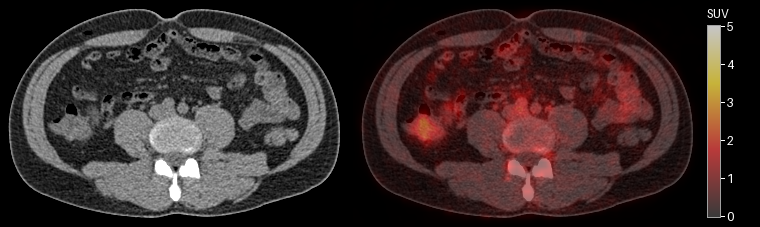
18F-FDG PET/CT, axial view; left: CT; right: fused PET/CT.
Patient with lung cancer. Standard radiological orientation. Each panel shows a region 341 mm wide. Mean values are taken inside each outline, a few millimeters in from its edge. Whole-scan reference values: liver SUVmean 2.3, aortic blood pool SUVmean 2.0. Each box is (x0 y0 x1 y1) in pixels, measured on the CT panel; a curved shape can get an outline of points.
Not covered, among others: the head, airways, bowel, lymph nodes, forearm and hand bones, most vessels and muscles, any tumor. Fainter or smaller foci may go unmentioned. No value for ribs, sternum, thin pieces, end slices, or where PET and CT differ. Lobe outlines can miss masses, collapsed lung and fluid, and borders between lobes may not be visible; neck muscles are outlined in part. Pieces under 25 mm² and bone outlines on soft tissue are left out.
The slice passes through the abdomen.
| Structure | Location | Uptake |
|---|---|---|
| left common iliac artery | (177 102 187 113) | - |
| right common iliac artery | (162 97 173 108) | - |
| left common iliac vein | (165 109 175 114) | - |
| right common iliac vein | (151 106 164 116) | - |
| left deep back muscles | (184 165 250 205) | SUVmean 0.5 |
| right deep back muscles | (100 168 167 207) | SUVmean 0.5 |
| left psoas | (196 106 232 151) | SUVmean 0.6 |
| right psoas | (114 111 150 155) | SUVmean 0.6 |
| vertebrae (parts of two levels) | (188 159 199 178) and (155 160 162 170) and (158 163 170 175) and (180 163 193 176) and (169 177 180 199) | - |